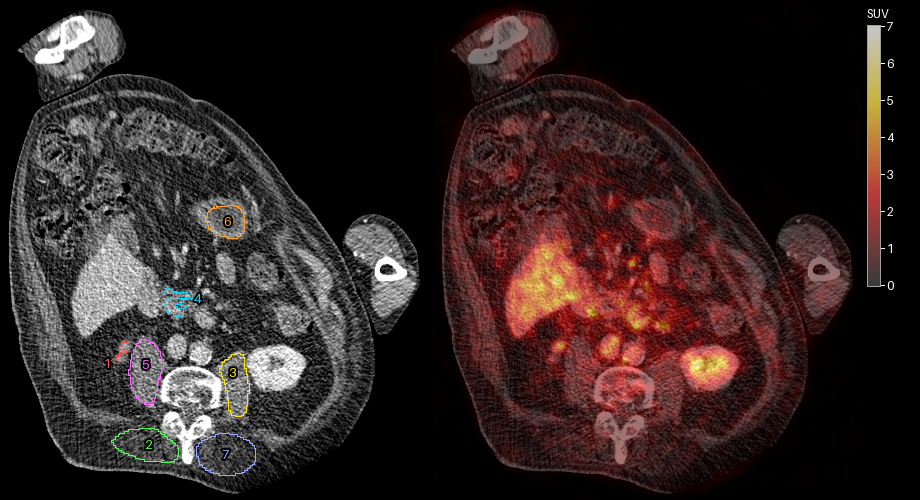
18F-FDG PET/CT, transverse slice; CT on the left, PET fused with CT on the right.
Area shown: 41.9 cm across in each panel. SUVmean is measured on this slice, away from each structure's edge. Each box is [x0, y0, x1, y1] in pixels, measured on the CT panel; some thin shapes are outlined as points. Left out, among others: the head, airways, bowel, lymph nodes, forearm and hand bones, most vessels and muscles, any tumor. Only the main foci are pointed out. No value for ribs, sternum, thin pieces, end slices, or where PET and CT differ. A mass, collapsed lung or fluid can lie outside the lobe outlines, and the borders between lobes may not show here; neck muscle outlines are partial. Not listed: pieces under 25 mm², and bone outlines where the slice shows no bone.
Abdominal level.
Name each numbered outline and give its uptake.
1: right kidney
2: right deep back muscles, SUVmean 0.7
3: left psoas, SUVmean 1.2
4: pancreas
5: right psoas, SUVmean 1.2
6: stomach, SUVmean 1.1
7: left deep back muscles, SUVmean 0.5
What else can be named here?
Gallbladder: [111, 219, 138, 253]; SUVmean 2.3
Left kidney: [248, 345, 304, 390]; SUVmean 3.3
Liver: [71, 232, 143, 336]; SUVmean 3.5
Aorta: [190, 342, 210, 364]; SUVmean 2.6
Inferior vena cava: [167, 334, 186, 358]; SUVmean 3.3
Left humerus: [375, 257, 406, 281]; SUVmean 0.6
Right humerus: [35, 17, 93, 63]; SUVmean 0.3
Vertebrae (parts of two levels): [161, 366, 203, 405] and [202, 371, 215, 407] and [161, 411, 178, 433] and [199, 416, 212, 432] and [169, 419, 206, 462]; SUVmean 1.2
Increased uptake in or close to the left kidney lies at [259, 360, 269, 371] and [275, 360, 288, 368]; brightest of these: peak SUV 6.2 in this picture.